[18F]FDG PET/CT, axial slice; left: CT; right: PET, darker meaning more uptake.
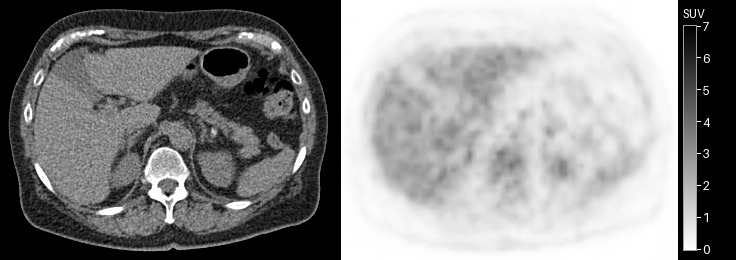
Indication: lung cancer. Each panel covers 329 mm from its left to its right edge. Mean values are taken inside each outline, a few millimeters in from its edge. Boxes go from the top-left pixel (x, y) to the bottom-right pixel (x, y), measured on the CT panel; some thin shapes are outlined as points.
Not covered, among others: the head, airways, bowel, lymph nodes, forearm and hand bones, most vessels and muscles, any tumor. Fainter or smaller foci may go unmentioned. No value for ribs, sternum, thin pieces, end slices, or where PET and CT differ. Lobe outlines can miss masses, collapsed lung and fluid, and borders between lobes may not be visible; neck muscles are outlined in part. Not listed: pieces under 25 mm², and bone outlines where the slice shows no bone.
Abdomen.
Left adrenal: (200, 121) to (208, 141). Right adrenal: (121, 130) to (142, 149). Gallbladder (53, 52) to (99, 100): mean SUV 1.3, below the liver. Left kidney, (197, 150) to (236, 186), mean SUV 2.4, similar to the liver. Right kidney (110, 153) to (139, 186): mean SUV 1.6, below the liver. Liver (33, 45) to (199, 203): mean SUV 2.4. Pancreas, outline (197, 101) (208, 102) (229, 121) (250, 127) (259, 138) (259, 152) (243, 157) (240, 152) (243, 144) (237, 143) (231, 132) (226, 134) (213, 121) (201, 117), mean SUV 1.5, below the liver. Spleen, (237, 147) to (294, 195), mean SUV 1.8, below the liver. Stomach with its contents (198, 45) to (250, 88) and (184, 62) to (196, 77): mean SUV 0.6, well below the liver. Aorta (167, 122) to (193, 149): mean SUV 1.6, below the liver. The IVC is at (126, 119) to (149, 132). The portal or splenic vein is at (104, 102) to (117, 112). The left paraspinal muscles are at (175, 199) to (236, 229), mean SUV 0.7. Right paraspinal muscles (97, 202) to (163, 232): mean SUV 0.8. The vertebrae (parts of two levels) are at (146, 147) to (188, 194) and outline (149, 193) (154, 195) (159, 193) (167, 198) (175, 193) (185, 195) (174, 202) (171, 209) (173, 221) (169, 223) (166, 221) (166, 206) (162, 201) (150, 197), mean SUV 2.8. The right ribs are at (33, 70) to (43, 83) and (24, 104) to (31, 120) and (35, 162) to (51, 189) and (97, 207) to (122, 214). Left ribs at (291, 70) to (300, 83) and (303, 98) to (308, 112) and (294, 147) to (305, 171) and (227, 201) to (250, 208).